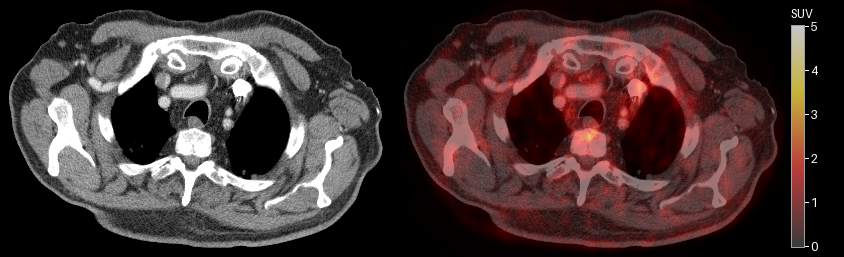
PET/CT with FDG, axial view; left: CT; right: fused PET/CT.
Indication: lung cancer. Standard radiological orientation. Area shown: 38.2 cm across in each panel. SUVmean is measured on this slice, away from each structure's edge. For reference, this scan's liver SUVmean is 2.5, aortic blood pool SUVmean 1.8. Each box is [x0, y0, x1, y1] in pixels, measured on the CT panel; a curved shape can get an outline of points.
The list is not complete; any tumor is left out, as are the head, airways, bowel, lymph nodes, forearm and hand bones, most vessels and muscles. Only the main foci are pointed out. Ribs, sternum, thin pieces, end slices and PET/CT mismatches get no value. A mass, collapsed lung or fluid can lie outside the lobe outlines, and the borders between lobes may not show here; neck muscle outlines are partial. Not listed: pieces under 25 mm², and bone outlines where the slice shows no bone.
The slice passes through the thoracic inlet.
Left upper lobe [226, 88, 288, 177]: SUVmean 0.4, well below the liver. The right upper lobe is at [112, 77, 173, 162], SUVmean 0.4, well below the liver. Left deep back muscles, [194, 180, 227, 208], SUVmean 0.7. Right deep back muscles, [149, 174, 182, 199], SUVmean 0.6. The left clavicle is at [221, 57, 241, 73], SUVmean 1.1. Right clavicle: [167, 52, 184, 69]. Left scapula, outline 338,137 342,138 342,143 331,153 330,167 323,181 323,190 330,200 327,205 317,205 318,192 314,187 299,185 292,194 265,208 267,201 282,197 298,184 312,180 324,165 326,143, SUVmean 0.5. Right scapula [48, 99, 94, 175]: SUVmean 0.8. Sternum at [172, 35, 235, 58]. The vertebrae (parts of two levels) are at [175, 129, 210, 156] and [152, 158, 184, 179] and [199, 162, 225, 185] and [180, 168, 201, 204], SUVmean 1.5. The right ribs are at outline 162,40 162,44 154,49 147,73 131,87 118,93 123,81 134,76 142,62 145,49 and [98, 117, 113, 140] and outline 169,156 171,156 170,158 157,168 140,171 136,174 126,173 120,167 120,165 150,165. Left ribs: outline 245,46 267,61 268,71 278,80 281,89 279,93 267,84 259,84 255,80 251,66 256,65 257,60 and [286, 128, 302, 156] and outline 216,168 243,180 258,180 271,182 271,184 258,190 245,190 231,184.